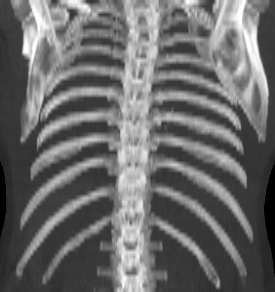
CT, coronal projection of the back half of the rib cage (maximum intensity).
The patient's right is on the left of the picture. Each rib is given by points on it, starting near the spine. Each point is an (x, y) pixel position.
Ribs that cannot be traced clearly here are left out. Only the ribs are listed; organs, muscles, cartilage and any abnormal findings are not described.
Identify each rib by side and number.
Right 1st rib: (109, 1)
Right 2nd rib: (112, 14) (90, 6) (73, 22)
Right 3rd rib: (114, 24) (93, 22)
Right 4th rib: (114, 36) (94, 33)
Right 5th rib: (112, 53) (92, 49)
Right 6th rib: (110, 70) (89, 68) (68, 72)
Right 7th rib: (108, 92) (87, 91) (65, 96)
Right 8th rib: (106, 114) (85, 116) (64, 122)
Right 9th rib: (106, 137) (84, 142) (63, 150)
Right 10th rib: (104, 160) (83, 166) (62, 179)
Right 11th rib: (103, 191) (82, 200) (61, 213)
Right 12th rib: (102, 222) (81, 236) (61, 253)
Left 1st rib: (191, 14)
Left 3rd rib: (172, 21)
Left 4th rib: (173, 39) (192, 43)
Left 5th rib: (170, 58) (191, 59) (210, 67)
Left 6th rib: (167, 75) (187, 78) (208, 85)
Left 7th rib: (166, 93) (187, 96) (206, 102)
Left 8th rib: (164, 116) (185, 119) (206, 126)
Left 9th rib: (164, 139) (184, 143) (205, 153)
Left 10th rib: (163, 160) (183, 168) (203, 180)
Left 11th rib: (161, 189) (182, 198) (202, 213)
Left 12th rib: (160, 223) (181, 237) (202, 260)